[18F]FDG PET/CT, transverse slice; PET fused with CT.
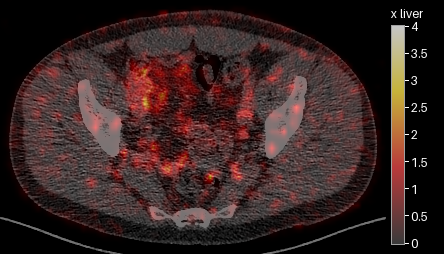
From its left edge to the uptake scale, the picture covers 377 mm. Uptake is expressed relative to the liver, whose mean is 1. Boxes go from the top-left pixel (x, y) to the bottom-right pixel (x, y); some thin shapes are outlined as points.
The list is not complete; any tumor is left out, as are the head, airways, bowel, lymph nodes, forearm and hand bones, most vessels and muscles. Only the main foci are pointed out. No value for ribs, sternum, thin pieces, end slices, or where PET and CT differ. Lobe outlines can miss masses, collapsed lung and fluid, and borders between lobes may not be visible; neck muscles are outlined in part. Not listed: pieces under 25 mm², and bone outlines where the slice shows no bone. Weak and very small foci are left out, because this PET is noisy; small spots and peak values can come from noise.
Pelvis.
The left external iliac artery is at (242, 77) to (255, 96). Right external iliac artery: (128, 80) to (136, 96). The left external iliac vein is at (236, 97) to (252, 123), mean uptake 1.2 times the liver's. Right external iliac vein (131, 94) to (146, 119): mean uptake 1.0 times the liver's. Left gluteus maximus (237, 157) to (353, 220): mean uptake 0.2 times the liver's. The right gluteus maximus is at outline (31, 152) (57, 165) (123, 186) (149, 217) (144, 222) (136, 222) (51, 190) (31, 170) (28, 162), mean uptake 0.2 times the liver's. The left gluteus medius is at (284, 69) to (360, 168), mean uptake 0.2 times the liver's. Right gluteus medius, outline (40, 75) (49, 78) (53, 116) (62, 133) (88, 163) (102, 166) (104, 170) (96, 170) (90, 165) (57, 164) (28, 147) (25, 95) (30, 84), mean uptake 0.3 times the liver's. Left gluteus minimus (296, 75) to (324, 142): mean uptake 0.2 times the liver's. Right gluteus minimus (56, 72) to (99, 151): mean uptake 0.2 times the liver's. The left iliopsoas is at (253, 51) to (309, 113), mean uptake 0.3 times the liver's. Right iliopsoas, (74, 55) to (129, 113), mean uptake 0.2 times the liver's. Left ilium, (265, 75) to (306, 157), mean uptake 0.4 times the liver's. Right ilium, (77, 80) to (121, 156), mean uptake 0.4 times the liver's. Sacrum, (150, 205) to (236, 227), mean uptake 0.3 times the liver's.